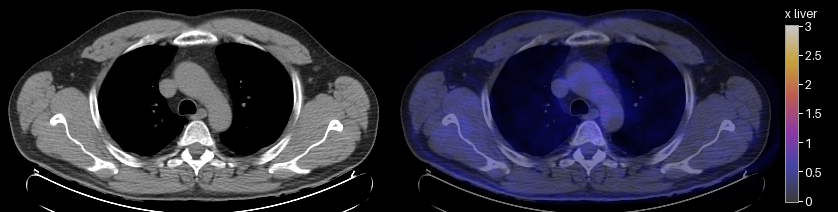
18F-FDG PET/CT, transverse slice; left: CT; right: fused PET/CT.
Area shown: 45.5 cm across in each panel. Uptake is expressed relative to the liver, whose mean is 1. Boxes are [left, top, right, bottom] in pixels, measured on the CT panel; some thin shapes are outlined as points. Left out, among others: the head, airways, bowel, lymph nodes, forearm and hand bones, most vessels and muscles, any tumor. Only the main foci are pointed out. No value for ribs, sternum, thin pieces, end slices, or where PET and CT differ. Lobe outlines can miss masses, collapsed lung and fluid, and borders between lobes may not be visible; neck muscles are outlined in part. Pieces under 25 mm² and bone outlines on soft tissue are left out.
Thoracic level.
Anatomy and uptake:
- Lower lobe of the left lung: [221, 120, 281, 155]; about 0.2 x liver
- Upper lobe of the left lung: [217, 44, 292, 128]; about 0.2 x liver
- Upper lobe of the right lung: [99, 45, 187, 156]; about 0.2 x liver
- Aorta: [175, 62, 231, 130]; about 0.5 x liver
- Left paraspinal muscles: [201, 165, 229, 184]; about 0.2 x liver
- Right paraspinal muscles: [161, 164, 192, 184]; about 0.2 x liver
- Left scapula: outline 331,120 339,121 342,128 329,130 321,142 311,147 298,160 299,165 308,172 283,167 269,170 273,164 287,162 321,140
- Right scapula: outline 59,113 65,118 70,136 94,156 114,163 117,171 110,167 89,169 93,158 69,137 62,123 51,123 52,117
- Sternum: [174, 31, 216, 45]
- Vertebrae (parts of two levels): [182, 121, 211, 145] and [182, 150, 190, 157] and [201, 150, 211, 158] and [182, 154, 212, 173] and [168, 160, 180, 166] and [212, 160, 223, 167]; about 0.6 x liver
- Right ribs: [125, 43, 141, 52] and [90, 94, 99, 128] and outline 111,146 134,158 140,165 133,166 121,161 110,151 109,148
- Left ribs: [248, 41, 262, 49] and [293, 78, 300, 115] and outline 284,139 287,140 286,143 273,157 267,161 258,163 266,152